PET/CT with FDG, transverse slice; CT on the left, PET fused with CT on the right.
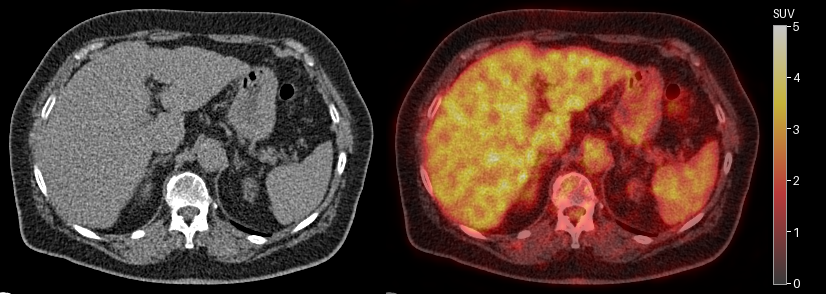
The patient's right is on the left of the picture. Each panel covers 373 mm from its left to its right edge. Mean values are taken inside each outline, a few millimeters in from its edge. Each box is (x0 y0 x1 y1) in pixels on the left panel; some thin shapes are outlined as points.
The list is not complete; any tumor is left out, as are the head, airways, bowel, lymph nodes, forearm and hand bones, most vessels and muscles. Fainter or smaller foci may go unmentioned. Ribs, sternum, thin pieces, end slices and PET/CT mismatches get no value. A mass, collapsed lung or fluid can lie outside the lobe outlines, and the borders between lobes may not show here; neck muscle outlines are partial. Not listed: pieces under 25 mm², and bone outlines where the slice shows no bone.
Abdominal level.
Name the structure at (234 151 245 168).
Left adrenal gland.
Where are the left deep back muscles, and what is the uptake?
At (197 226 247 259); SUVmean about 1.0.
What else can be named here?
Inferior vena cava: (153 134 179 153); SUVmean about 2.9, similar to the liver
Right ribs: (42 95 55 116) and (34 166 45 193) and (74 225 98 237) and (131 231 142 237)
Spleen: (266 141 332 224); SUVmean about 2.5, below the liver
Portal and splenic vein: (142 114 150 120)
Stomach: (228 66 278 139); SUVmean about 2.0, below the liver
Right adrenal gland: (148 154 170 173)
Right deep back muscles: (123 226 182 260); SUVmean about 1.0
Right kidney: (139 181 152 203)
Left kidney: (242 177 258 202)
Aorta: (197 138 225 171); SUVmean about 2.6, below the liver
Vertebrae (parts of two levels): (166 172 210 230) and (174 220 202 247); SUVmean about 2.0
Liver: (40 41 250 228); SUVmean about 3.1
Left ribs: (330 104 338 120) and (339 152 345 171) and (294 214 316 230) and (249 235 267 244)